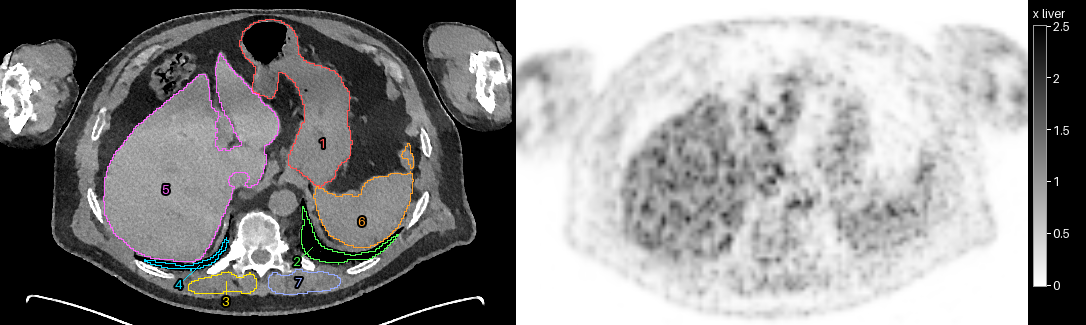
18F-FDG PET/CT, transverse slice; CT on the left, PET in inverted gray scale on the right.
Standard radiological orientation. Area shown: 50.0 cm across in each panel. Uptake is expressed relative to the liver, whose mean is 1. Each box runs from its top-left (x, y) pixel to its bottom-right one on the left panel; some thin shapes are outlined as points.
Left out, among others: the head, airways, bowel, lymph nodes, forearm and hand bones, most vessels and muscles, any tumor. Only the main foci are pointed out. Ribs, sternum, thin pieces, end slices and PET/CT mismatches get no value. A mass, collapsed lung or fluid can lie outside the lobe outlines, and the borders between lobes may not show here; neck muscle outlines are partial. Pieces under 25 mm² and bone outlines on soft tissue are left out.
Level of the lung bases and upper abdomen.
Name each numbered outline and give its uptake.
1: stomach, mean uptake 0.5 times the liver's
2: left lower lobe
3: right deep back muscles, mean uptake 0.5 times the liver's
4: right lower lobe
5: liver, mean uptake on this slice 1.0 times the whole liver's mean
6: spleen, mean uptake 0.8 times the liver's
7: left deep back muscles, mean uptake 0.5 times the liver's
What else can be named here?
Aorta: (269, 189) to (297, 215); mean uptake 1.1 times the liver's
Inferior vena cava: (229, 173) to (248, 187)
Portal and splenic vein: (216, 116) to (232, 149)
Left humerus: (468, 50) to (504, 113); mean uptake 0.3 times the liver's
Right humerus: (0, 62) to (37, 133); mean uptake 0.4 times the liver's
Vertebra: (233, 212) to (289, 278); mean uptake 0.7 times the liver's
Right ribs: (92, 109) to (105, 140) and (87, 189) to (103, 223) and (205, 245) to (237, 274) and (137, 261) to (173, 277)
Left ribs: (421, 131) to (431, 156) and (408, 194) to (427, 228) and (295, 255) to (315, 269) and (346, 258) to (377, 273)